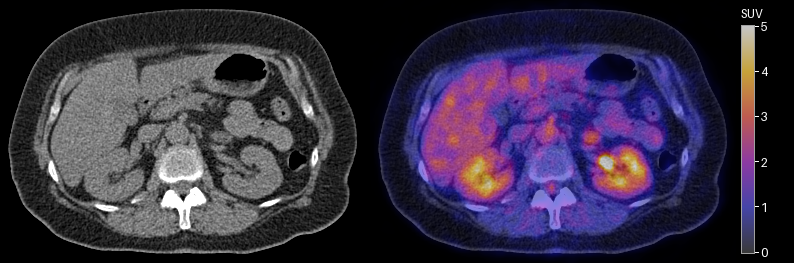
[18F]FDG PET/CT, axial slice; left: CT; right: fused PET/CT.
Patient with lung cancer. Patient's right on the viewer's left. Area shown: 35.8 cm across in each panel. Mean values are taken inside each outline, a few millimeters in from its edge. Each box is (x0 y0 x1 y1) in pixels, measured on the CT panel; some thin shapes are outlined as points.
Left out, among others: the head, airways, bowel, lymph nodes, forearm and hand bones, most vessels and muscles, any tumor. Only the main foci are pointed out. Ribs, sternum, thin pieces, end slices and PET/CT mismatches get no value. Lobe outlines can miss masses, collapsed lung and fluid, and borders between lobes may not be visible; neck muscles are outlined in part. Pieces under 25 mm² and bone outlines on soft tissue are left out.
Abdomen.
The left adrenal gland is at (210 132 222 140). The gallbladder is at (117 101 133 122), SUVmean 1.1, below the liver. Left kidney, (223 146 282 197), SUVmean 3.2, above the liver. The right kidney is at (84 147 143 200), SUVmean 3.3, above the liver. Liver outline 207,54 226,56 208,73 185,85 175,86 168,93 160,96 144,94 131,105 120,100 116,111 117,116 125,121 122,142 98,157 77,185 64,182 53,159 50,138 67,98 87,70 118,58 131,58 139,78 143,67 149,64: SUVmean 2.2. The pancreas is at (150 89 216 119), SUVmean 1.6, below the liver. The stomach is at (201 52 268 96), SUVmean 0.7, well below the liver. Aorta (166 121 188 142): SUVmean 2.5, similar to the liver. Inferior vena cava, (138 124 160 142), SUVmean 1.6, below the liver. The portal and splenic vein is at (186 104 202 109). Left deep back muscles (192 198 249 233): SUVmean 1.1. Right deep back muscles, (112 204 176 234), SUVmean 1.1. The left psoas is at (204 172 211 183). Right psoas: (149 174 157 188). Vertebrae (parts of two levels): (161 174 199 180) and (190 187 205 203) and (161 190 173 206) and (170 194 196 228). Right ribs at (49 160 57 180) and (95 204 116 211). Left ribs: (304 107 313 116) and (312 147 317 163) and (261 198 280 206).
Increased uptake in or close to the left kidney lies at (229 155 243 171), (245 177 254 184) and (254 155 271 172); brightest of these: peak above SUV 5, the top of the scale. On PET there is increased uptake at (100 160 112 178) and (109 176 123 190), in or next to the right kidney (brightest of these: peak SUV 4.8 in this picture).